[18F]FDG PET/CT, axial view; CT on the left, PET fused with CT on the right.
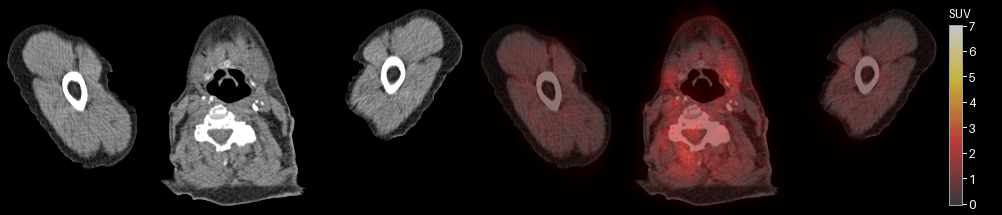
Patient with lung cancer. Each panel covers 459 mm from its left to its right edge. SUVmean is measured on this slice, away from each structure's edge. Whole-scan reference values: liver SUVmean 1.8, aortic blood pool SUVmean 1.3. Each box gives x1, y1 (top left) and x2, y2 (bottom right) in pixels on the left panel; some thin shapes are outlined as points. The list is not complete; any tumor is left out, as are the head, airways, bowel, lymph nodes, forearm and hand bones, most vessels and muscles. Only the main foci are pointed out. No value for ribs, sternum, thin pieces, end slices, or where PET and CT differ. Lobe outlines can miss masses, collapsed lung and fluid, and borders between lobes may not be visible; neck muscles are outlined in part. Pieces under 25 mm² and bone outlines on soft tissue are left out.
Middle of the neck.
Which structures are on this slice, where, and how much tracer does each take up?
On this slice:
Left humerus: x1=381 y1=56 x2=404 y2=94; SUVmean about 0.6
Right humerus: x1=63 y1=71 x2=86 y2=111; SUVmean about 0.5
Cervical vertebrae (parts of two levels): x1=209 y1=106 x2=225 y2=115 and x1=194 y1=113 x2=254 y2=151; SUVmean about 1.7